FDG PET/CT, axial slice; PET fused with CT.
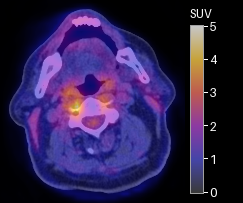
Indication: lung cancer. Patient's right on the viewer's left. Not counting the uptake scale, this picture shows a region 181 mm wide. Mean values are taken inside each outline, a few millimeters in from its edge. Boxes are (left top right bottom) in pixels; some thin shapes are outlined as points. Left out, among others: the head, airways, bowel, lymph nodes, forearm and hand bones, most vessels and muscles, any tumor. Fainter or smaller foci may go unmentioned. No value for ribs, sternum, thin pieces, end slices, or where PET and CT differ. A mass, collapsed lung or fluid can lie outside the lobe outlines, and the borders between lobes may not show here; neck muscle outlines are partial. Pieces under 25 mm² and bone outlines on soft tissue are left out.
Level of the upper cervical spine.
[{"structure": "cervical vertebra", "location": "(69 98 117 136)", "uptake": "SUVmean 1.9"}]
A focus of increased uptake lies at the level of the upper neck, right of the midline, next to the spine, at (71 100 80 112); peak SUV 4.6 in this picture. At the edge of a vertebra, degenerative change or muscle can take up FDG; infection, inflammation or a tumor can look the same.